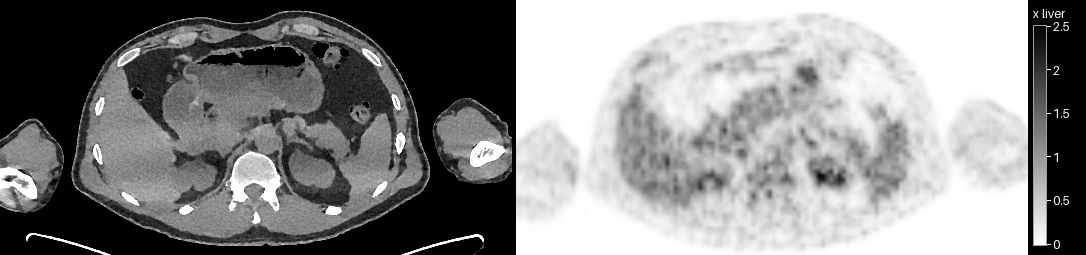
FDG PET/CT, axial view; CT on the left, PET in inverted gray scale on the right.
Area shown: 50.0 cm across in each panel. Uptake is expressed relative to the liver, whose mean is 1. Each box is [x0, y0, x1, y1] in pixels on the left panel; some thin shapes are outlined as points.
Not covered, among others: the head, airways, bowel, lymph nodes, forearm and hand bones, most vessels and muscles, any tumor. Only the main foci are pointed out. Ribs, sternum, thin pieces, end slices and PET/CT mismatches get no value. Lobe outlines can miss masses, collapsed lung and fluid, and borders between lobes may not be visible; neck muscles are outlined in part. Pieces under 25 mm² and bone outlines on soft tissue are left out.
Abdomen.
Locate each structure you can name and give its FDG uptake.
Structures:
Left adrenal gland: [285, 130, 307, 144]
Right adrenal gland: [219, 151, 228, 157]
Left kidney: [288, 151, 335, 187]; mean uptake 1.4 times the liver's
Right kidney: [172, 161, 215, 190]
Liver: [100, 70, 180, 201] and [181, 55, 189, 60]; here 1.1 times the whole liver's mean
Pancreas: [213, 91, 271, 126] and [296, 118, 349, 158]; mean uptake 0.9 times the liver's
Spleen: [341, 115, 392, 198]; mean uptake 1.1 times the liver's
Stomach: [183, 44, 323, 112]; mean uptake 0.5 times the liver's
Aorta: [255, 125, 280, 152]; mean uptake 0.7 times the liver's
Inferior vena cava: [215, 127, 241, 152]; mean uptake 1.0 times the liver's
Portal and splenic vein: [232, 118, 291, 127]
Left deep back muscles: [263, 200, 328, 230]; mean uptake 0.3 times the liver's
Right deep back muscles: [181, 199, 250, 232]; mean uptake 0.3 times the liver's
Left humerus: [470, 141, 504, 166]; mean uptake 0.2 times the liver's
Right humerus: [0, 168, 37, 200]; mean uptake 0.2 times the liver's
Vertebrae (parts of two levels): [229, 153, 280, 210] and [255, 214, 258, 221]; mean uptake 1.0 times the liver's
Right ribs: [118, 48, 139, 65] and [95, 97, 103, 113] and [94, 145, 102, 164] and [121, 193, 137, 204] and [178, 206, 192, 213]
Left ribs: [361, 48, 380, 65] and [392, 94, 399, 108] and [397, 132, 404, 153] and [374, 182, 387, 195] and [326, 206, 341, 214]
On PET there is increased uptake at [301, 173, 309, 180], in or next to the left kidney (peak above 2.5 times the liver's mean, the top of the scale).